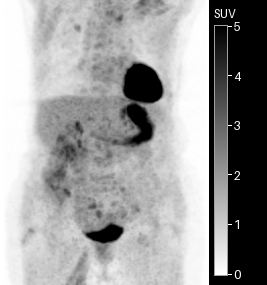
MIP of an FDG PET scan, seen from the front, shoulders to thighs, in inverted gray scale.
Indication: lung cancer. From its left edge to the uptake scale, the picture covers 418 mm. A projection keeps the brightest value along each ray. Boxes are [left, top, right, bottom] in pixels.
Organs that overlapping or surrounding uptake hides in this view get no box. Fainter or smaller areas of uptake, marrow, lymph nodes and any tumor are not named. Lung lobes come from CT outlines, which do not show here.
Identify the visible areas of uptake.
Organs that stand out:
Heart: [88, 56, 163, 105]; peak above SUV 5, the top of the scale
Liver: [36, 95, 161, 158]; projected value about SUV 2.2
Stomach: [108, 98, 158, 158]; peak above SUV 5, the top of the scale
Right kidney: [49, 113, 89, 171]; peak SUV 4.4 in this picture
Urinary bladder: [81, 220, 124, 248]; peak above SUV 5, the top of the scale
A focus of increased uptake lies in the chest, left of the midline, at [114, 14, 122, 23]; peak SUV 3.5 in this picture. Focal uptake in the lower neck or upper chest, left of the midline, at [137, 0, 146, 6]: peak SUV 3.3 in this picture.